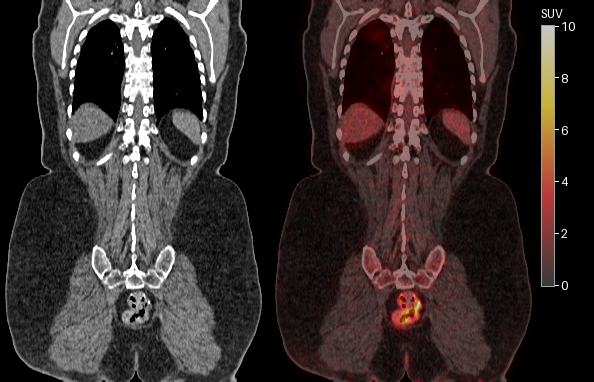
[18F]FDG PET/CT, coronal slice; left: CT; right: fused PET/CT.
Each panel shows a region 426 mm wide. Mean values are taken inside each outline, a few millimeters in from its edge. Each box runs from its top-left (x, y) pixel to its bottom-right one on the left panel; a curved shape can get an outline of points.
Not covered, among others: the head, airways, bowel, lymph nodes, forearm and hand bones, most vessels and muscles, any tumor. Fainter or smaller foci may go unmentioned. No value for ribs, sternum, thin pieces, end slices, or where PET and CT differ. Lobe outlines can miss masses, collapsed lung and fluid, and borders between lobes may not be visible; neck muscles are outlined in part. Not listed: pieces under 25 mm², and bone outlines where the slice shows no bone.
The plane lies in the back part of the trunk.
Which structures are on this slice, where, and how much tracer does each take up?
The liver is at (72, 105) to (112, 141), mean SUV 2.1. The lower lobe of the left lung is at (151, 24) to (201, 119), mean SUV 0.5, well below the liver. Lower lobe of the right lung, (73, 26) to (123, 119), mean SUV 0.6, well below the liver. The upper lobe of the left lung is at outline (164, 19) (170, 19) (171, 21) (175, 22) (182, 30) (186, 40) (166, 23) (160, 23). The upper lobe of the right lung is at (97, 21) to (119, 40). Spleen, (172, 112) to (199, 143), mean SUV 1.9, similar to the liver. The left paraspinal muscles are at (136, 148) to (175, 269) and (141, 0) to (156, 16), mean SUV 0.7. Right paraspinal muscles (90, 154) to (131, 269) and (117, 0) to (135, 16): mean SUV 0.8. The left gluteus maximus is at (160, 257) to (215, 372), mean SUV 0.6. The right gluteus maximus is at (53, 255) to (110, 370), mean SUV 0.6. The left iliac bone is at (155, 245) to (173, 276), mean SUV 1.7. Right iliac bone (92, 245) to (110, 278): mean SUV 1.8. Sacrum, (105, 257) to (162, 289), mean SUV 1.5. Left scapula at outline (210, 0) (217, 1) (208, 14) (205, 15) (204, 21) (211, 37) (211, 63) (214, 81) (210, 80) (211, 47) (208, 32) (203, 22) (197, 16) (190, 14) (190, 11) (202, 13) (207, 8). Right scapula at outline (65, 0) (69, 0) (75, 11) (82, 11) (83, 9) (88, 11) (91, 9) (91, 12) (77, 14) (72, 22) (67, 34) (64, 65) (62, 66) (65, 36) (73, 18) (72, 11). Vertebrae (parts of 16 levels), (135, 2) to (140, 8) and (135, 9) to (140, 18) and (120, 15) to (152, 31) and (125, 30) to (132, 38) and (139, 30) to (146, 38) and (127, 47) to (148, 61) and (128, 60) to (149, 76) and (128, 77) to (149, 91) and (129, 92) to (135, 100) and (142, 92) to (148, 102) and (127, 105) to (132, 115) and (143, 107) to (147, 115) and (124, 118) to (135, 141) and (138, 118) to (149, 145) and (120, 142) to (126, 149) and (146, 142) to (150, 151) and (130, 146) to (138, 160) and (123, 155) to (126, 162) and (146, 157) to (147, 164) and (132, 163) to (136, 177) and (131, 185) to (134, 197) and (131, 204) to (134, 220) and (131, 223) to (134, 239) and (131, 240) to (134, 250), mean SUV 1.5. Right ribs: (91, 9) to (107, 21) and (109, 13) to (118, 21) and (79, 30) to (86, 40) and (120, 30) to (124, 36) and (124, 43) to (127, 51) and (74, 45) to (79, 53) and (71, 58) to (75, 66) and (125, 60) to (126, 65) and (70, 71) to (74, 78) and (70, 84) to (73, 94) and (124, 86) to (127, 96) and (122, 103) to (126, 111) and (68, 105) to (71, 115) and (117, 124) to (122, 130) and (67, 129) to (71, 138) and (74, 152) to (78, 160). The left ribs are at outline (167, 7) (173, 9) (176, 13) (178, 13) (186, 22) (187, 27) (173, 14) (166, 12) and (154, 15) to (162, 21) and (148, 30) to (151, 36) and (190, 36) to (195, 46) and (146, 43) to (149, 51) and (194, 51) to (199, 59) and (149, 58) to (150, 65) and (198, 64) to (203, 72) and (150, 73) to (151, 80) and (200, 75) to (204, 85) and (149, 88) to (152, 96) and (202, 92) to (204, 102) and (149, 105) to (152, 113) and (202, 109) to (206, 121) and (151, 125) to (157, 132) and (201, 131) to (204, 141) and (190, 155) to (195, 164).
There is increased uptake at (129, 298) to (150, 323) (SUV up to 9.6 here).